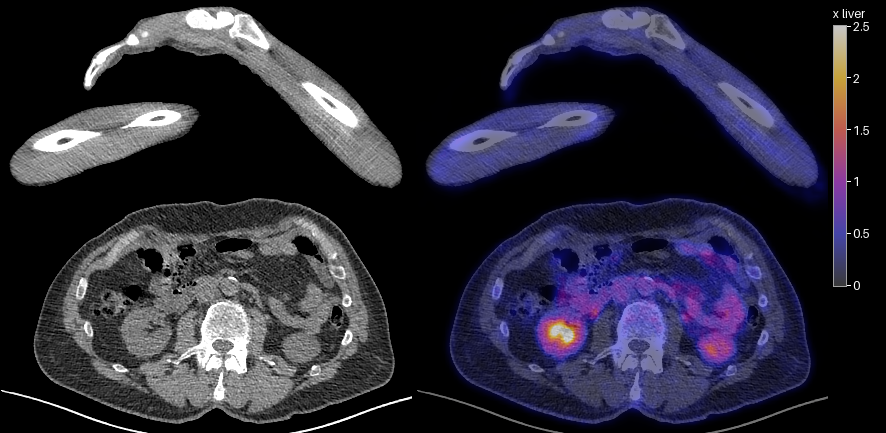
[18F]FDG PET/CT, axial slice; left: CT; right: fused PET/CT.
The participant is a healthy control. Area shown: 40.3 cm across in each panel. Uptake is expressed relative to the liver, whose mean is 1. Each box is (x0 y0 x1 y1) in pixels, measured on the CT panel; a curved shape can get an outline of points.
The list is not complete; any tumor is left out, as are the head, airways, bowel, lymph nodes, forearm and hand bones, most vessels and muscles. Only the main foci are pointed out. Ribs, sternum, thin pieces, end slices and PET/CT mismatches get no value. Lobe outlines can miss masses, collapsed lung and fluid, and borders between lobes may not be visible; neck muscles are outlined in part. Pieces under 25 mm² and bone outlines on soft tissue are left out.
Abdomen.
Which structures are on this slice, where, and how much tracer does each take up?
[{"structure": "left kidney", "location": "(282 333 321 362)", "uptake": "mean uptake 1.1 times the liver's"}, {"structure": "right kidney", "location": "(121 308 171 356)", "uptake": "mean uptake 1.4 times the liver's"}, {"structure": "aorta", "location": "(221 277 238 295)", "uptake": "mean uptake 0.7 times the liver's"}, {"structure": "inferior vena cava", "location": "(196 286 217 301)"}, {"structure": "left deep back muscles", "location": "(227 363 286 407)", "uptake": "mean uptake 0.2 times the liver's"}, {"structure": "right deep back muscles", "location": "(151 365 213 404)", "uptake": "mean uptake 0.2 times the liver's"}, {"structure": "left psoas", "location": "(252 311 265 347)", "uptake": "mean uptake 0.2 times the liver's"}, {"structure": "right psoas", "location": "(177 312 194 350)", "uptake": "mean uptake 0.1 times the liver's"}, {"structure": "vertebrae (parts of two levels)", "location": "(174 301 250 371) and (206 355 220 370) and (224 357 239 371) and (214 374 223 399)", "uptake": "mean uptake 0.5 times the liver's"}, {"structure": "right ribs", "location": "(77 278 86 299) and (84 321 91 336) and (114 365 126 371)"}, {"structure": "left ribs", "location": "(331 268 345 277) and (343 295 351 305) and (341 331 351 344) and (311 366 319 374)"}]
Increased uptake in or close to the right kidney lies at (134 323 157 342); peak above 2.5 times the liver's mean, the top of the scale.